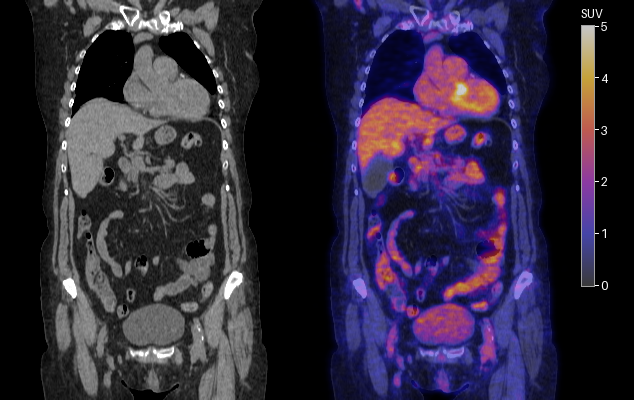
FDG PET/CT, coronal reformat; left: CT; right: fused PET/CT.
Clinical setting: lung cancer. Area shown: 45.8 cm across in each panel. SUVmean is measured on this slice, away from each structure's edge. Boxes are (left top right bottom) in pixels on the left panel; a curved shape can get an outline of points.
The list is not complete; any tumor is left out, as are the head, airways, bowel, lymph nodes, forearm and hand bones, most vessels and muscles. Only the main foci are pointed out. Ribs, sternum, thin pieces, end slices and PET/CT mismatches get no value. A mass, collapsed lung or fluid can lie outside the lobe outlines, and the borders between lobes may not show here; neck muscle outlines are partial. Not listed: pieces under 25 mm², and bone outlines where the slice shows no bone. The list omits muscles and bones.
The plane lies in the front part of the trunk.
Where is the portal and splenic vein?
Outline 134,154 141,158 145,167 160,167 157,171 141,171 139,163 133,159 and (119 135 124 141).
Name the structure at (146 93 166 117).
Right ventricle, SUVmean about 2.3.
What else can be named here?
Right middle lobe: (75 74 127 103); SUVmean about 0.6
Left external iliac or femoral vein: (190 325 199 357); SUVmean about 2.1
Left ventricle: (170 84 203 115) and (161 86 166 92); SUVmean about 3.2
Urinary bladder: (123 309 183 345); peak SUV 3.5 in this picture
Liver: (67 96 165 197); SUVmean about 2.7
Aorta: (133 46 160 88); SUVmean about 2.4
Left external iliac or femoral artery: outline 195,318 198,319 202,330 205,354 204,357 200,357 199,355 200,333 194,324
Right lower lobe: (72 102 83 115)
Right atrium: (122 74 149 110); SUVmean about 2.5
Pancreas: (129 160 139 181) and (158 158 174 173); SUVmean about 1.9
Right upper lobe: (79 32 132 74); SUVmean about 0.5
Myocardium: outline 178,77 194,79 206,89 209,96 209,106 202,117 183,120 182,118 170,117 163,110 158,95 165,93 168,82; SUVmean about 2.6
Left upper lobe: (159 33 215 92); SUVmean about 0.5
Right external iliac or femoral artery: (97 326 105 355); SUVmean about 2.0
Main pulmonary artery: (153 58 176 80); SUVmean about 2.6
Stomach: (154 125 176 145); SUVmean about 2.4
Gallbladder: (81 154 101 176); SUVmean about 0.5